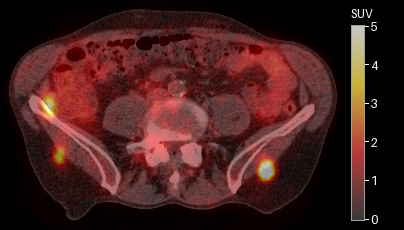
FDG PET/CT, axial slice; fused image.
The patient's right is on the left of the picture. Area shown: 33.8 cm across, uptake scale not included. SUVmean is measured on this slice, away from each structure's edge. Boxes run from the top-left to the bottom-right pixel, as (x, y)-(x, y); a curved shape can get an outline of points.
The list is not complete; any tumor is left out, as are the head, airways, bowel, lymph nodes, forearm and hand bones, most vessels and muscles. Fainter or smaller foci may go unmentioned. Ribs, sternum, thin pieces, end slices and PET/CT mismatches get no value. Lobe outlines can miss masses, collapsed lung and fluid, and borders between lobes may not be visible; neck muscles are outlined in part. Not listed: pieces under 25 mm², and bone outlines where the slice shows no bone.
Lower abdomen, at the iliac crests.
| Structure | Location | Uptake |
|---|---|---|
| aorta | (168, 81)-(184, 94) | - |
| IVC | (157, 88)-(164, 95) | - |
| left paraspinal muscles | (182, 168)-(224, 203) | mean SUV 0.6 |
| right paraspinal muscles | (122, 164)-(169, 201) | mean SUV 0.5 |
| left gluteus medius | outline (294, 130) (298, 130) (295, 140) (278, 160) (252, 177) (245, 175) (248, 165) (268, 144) | mean SUV 0.8 outside the focus |
| right gluteus medius | outline (42, 121) (53, 125) (86, 151) (98, 170) (95, 178) (63, 154) (43, 129) | mean SUV 1.0 |
| left psoas muscle | (210, 95)-(247, 134) | mean SUV 0.6 |
| left iliopsoas muscle | (245, 131)-(260, 143) | - |
| right psoas muscle | (104, 95)-(144, 135) | mean SUV 0.6 |
| right iliacus muscle | (85, 133)-(98, 141) | - |
| left iliac bone | outline (308, 104) (313, 104) (312, 114) (283, 137) (265, 144) (244, 168) (236, 191) (231, 192) (227, 180) (231, 161) (257, 139) (289, 122) | mean SUV 0.9 |
| right iliac bone | outline (31, 95) (38, 96) (57, 119) (98, 145) (112, 159) (119, 173) (115, 194) (102, 186) (102, 173) (90, 153) (31, 109) (28, 101) | mean SUV 1.1 |
| vertebrae (parts of two levels) | (190, 104)-(201, 115) and outline (148, 125) (189, 135) (190, 138) (159, 140) (163, 150) (159, 150) (152, 164) (148, 164) (143, 152) (127, 150) (127, 145) (148, 137) (145, 130) and (182, 142)-(201, 166) and (210, 144)-(216, 147) and (156, 150)-(167, 163) and (182, 151)-(192, 163) and (170, 175)-(176, 180) | mean SUV 1.3 |
A focus of increased uptake lies at the edge of the left gluteus medius, at (260, 162)-(272, 178); peak above the display maximum of SUV 5.